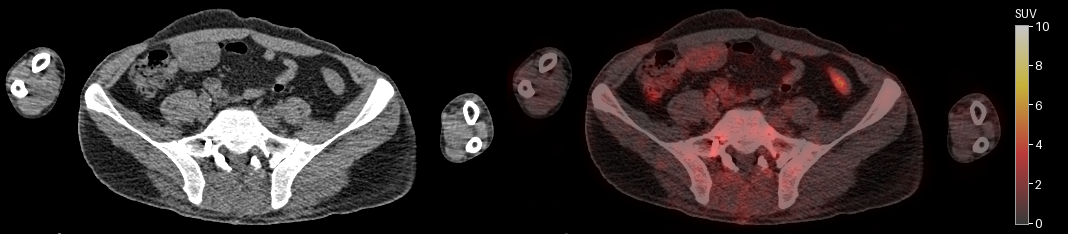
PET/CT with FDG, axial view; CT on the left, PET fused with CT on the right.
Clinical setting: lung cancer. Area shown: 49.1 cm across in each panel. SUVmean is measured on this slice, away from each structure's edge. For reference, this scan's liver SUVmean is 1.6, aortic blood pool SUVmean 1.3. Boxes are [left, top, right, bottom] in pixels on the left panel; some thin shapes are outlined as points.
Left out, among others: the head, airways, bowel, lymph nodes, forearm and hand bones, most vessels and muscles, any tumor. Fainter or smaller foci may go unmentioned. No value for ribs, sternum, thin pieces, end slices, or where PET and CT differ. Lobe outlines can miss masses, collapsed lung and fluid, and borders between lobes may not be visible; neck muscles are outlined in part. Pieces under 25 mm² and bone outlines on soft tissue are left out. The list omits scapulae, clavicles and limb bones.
Pelvis.
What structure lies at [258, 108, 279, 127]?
Left iliac vein, mean SUV 1.3, below the liver.
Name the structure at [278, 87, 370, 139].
Left iliopsoas muscle, mean SUV 0.7.
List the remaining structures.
Right pelvic bone: outline 92,84 102,89 111,105 132,126 156,141 177,142 197,164 203,179 198,203 192,203 187,197 183,175 165,152 109,115 87,106 84,95; mean SUV 1.5
Right iliac artery: [198, 91, 210, 104]
Right gluteus medius: outline 94,111 170,159 179,170 179,180 171,180 149,169 117,146 95,124 92,119; mean SUV 0.7
Right iliac vein: [197, 105, 211, 121]
Left paraspinal muscles: [241, 170, 267, 210]; mean SUV 1.2
Left pelvic bone: outline 379,78 386,79 392,86 393,94 386,105 372,120 335,138 304,164 292,179 291,195 286,203 273,207 272,175 276,167 295,152 298,142 321,144 349,126 367,105; mean SUV 1.5
Right iliopsoas muscle: [118, 91, 199, 138]; mean SUV 0.7
Left iliac artery: [275, 104, 280, 113]
Left gluteus maximus: [294, 177, 345, 206]; mean SUV 0.6
Right paraspinal muscles: [204, 168, 234, 209]; mean SUV 1.4
Sacrum: [178, 110, 295, 171] and [250, 156, 258, 166]; mean SUV 2.0
Right gluteus maximus: [147, 174, 179, 196]; mean SUV 0.8
Left gluteus medius: outline 389,108 396,113 396,126 385,141 344,172 322,183 298,184 300,174 320,154 367,127; mean SUV 0.5
There is also increased uptake at [329, 78, 335, 86] (SUV up to 4.8 here), outside the named organs.